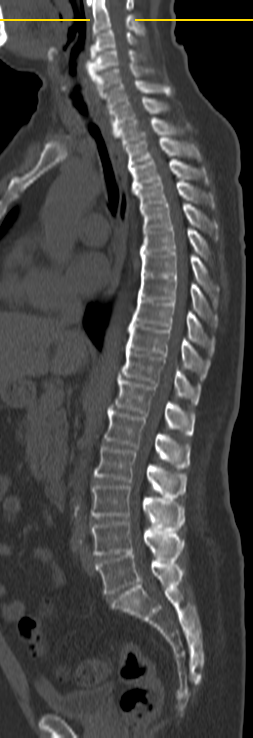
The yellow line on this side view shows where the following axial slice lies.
The slice is at C2.
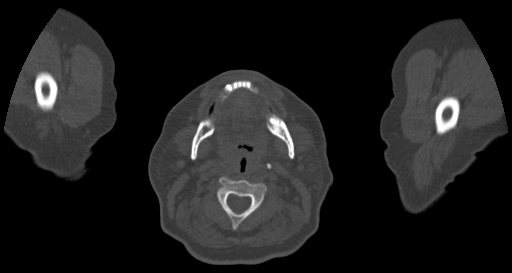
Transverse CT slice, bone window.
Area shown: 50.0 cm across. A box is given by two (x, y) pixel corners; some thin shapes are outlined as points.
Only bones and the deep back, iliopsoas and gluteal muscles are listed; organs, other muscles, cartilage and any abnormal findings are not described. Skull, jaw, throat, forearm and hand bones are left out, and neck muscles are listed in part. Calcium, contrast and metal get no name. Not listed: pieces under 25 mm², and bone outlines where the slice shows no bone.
[{"structure": "C2 vertebra", "location": "(217, 176)-(267, 229)"}, {"structure": "left humerus", "location": "(435, 95)-(459, 135)"}, {"structure": "right humerus", "location": "(35, 70)-(57, 111)"}]